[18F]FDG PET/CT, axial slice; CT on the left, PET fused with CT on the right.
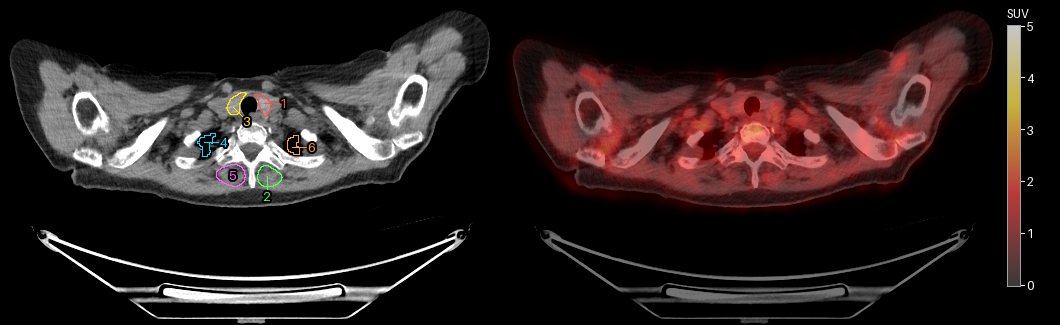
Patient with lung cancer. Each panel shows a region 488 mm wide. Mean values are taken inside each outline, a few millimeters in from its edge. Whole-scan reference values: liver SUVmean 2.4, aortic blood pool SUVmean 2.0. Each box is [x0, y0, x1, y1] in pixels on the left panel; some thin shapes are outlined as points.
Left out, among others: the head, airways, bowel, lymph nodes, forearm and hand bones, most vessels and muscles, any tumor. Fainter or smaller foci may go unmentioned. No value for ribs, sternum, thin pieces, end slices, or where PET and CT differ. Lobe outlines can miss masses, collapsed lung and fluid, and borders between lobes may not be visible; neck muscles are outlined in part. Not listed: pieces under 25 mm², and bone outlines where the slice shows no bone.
The slice passes through the thoracic inlet.
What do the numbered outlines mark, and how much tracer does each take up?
1: left thyroid lobe
2: left deep back muscles, SUVmean about 1.4
3: right thyroid lobe
4: right upper lobe
5: right deep back muscles, SUVmean about 0.9
6: left upper lobe
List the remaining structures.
Left clavicle: outline 327,109 373,138 392,141 393,154 372,158 361,152 330,117; SUVmean about 1.4
Right clavicle: outline 159,123 162,125 153,140 135,160 125,166 109,162 108,158 116,151; SUVmean about 0.9
Left humerus: [388, 74, 426, 127]; SUVmean about 0.5
Right humerus: [73, 91, 107, 138]; SUVmean about 0.7
Left scapula: [393, 126, 421, 148]; SUVmean about 1.5
Right scapula: [74, 145, 101, 165]
Vertebrae (parts of two levels): [237, 122, 267, 142] and [218, 147, 244, 166] and [257, 147, 283, 168] and [243, 158, 260, 186]; SUVmean about 2.1
Right ribs: [185, 132, 200, 145] and [216, 138, 233, 158] and [177, 158, 196, 168]
Left ribs: [300, 131, 315, 143] and outline 271,141 287,154 307,158 320,157 322,160 313,166 285,162 274,151